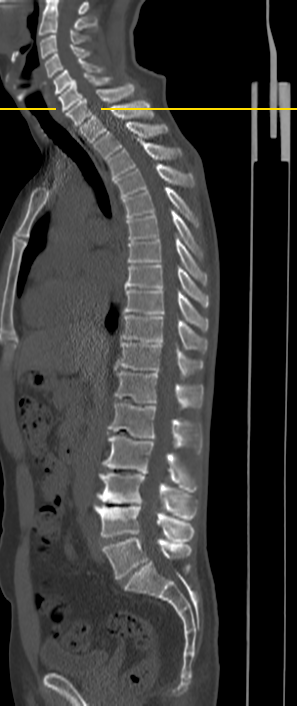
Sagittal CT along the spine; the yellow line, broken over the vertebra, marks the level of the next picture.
The line crosses the C7 vertebral body.
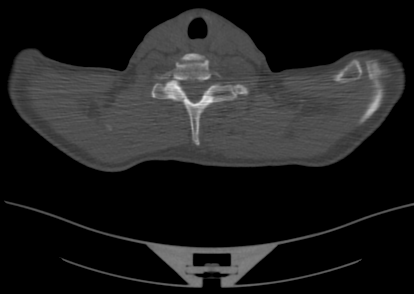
CT, axial slice, bone window.
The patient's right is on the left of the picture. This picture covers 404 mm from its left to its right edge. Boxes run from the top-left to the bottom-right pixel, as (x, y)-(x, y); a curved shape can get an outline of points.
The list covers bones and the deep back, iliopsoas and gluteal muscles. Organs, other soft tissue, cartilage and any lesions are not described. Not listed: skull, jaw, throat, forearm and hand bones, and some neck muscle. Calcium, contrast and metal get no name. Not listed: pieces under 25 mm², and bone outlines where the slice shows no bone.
Part of C6 at (182, 53)-(203, 59). C7: (156, 60)-(218, 81). Part of T1: outline (171, 80) (193, 104) (211, 85) (230, 85) (235, 93) (235, 98) (211, 103) (199, 114) (198, 144) (194, 143) (184, 102) (154, 98) (151, 93) (154, 85) (164, 85). Left rib 1 at (235, 84)-(247, 95). Left clavicle: (332, 60)-(361, 81). The left scapula is at (359, 61)-(385, 122). The left paraspinal muscles are at (204, 107)-(233, 146). The right paraspinal muscles are at (157, 104)-(187, 141).